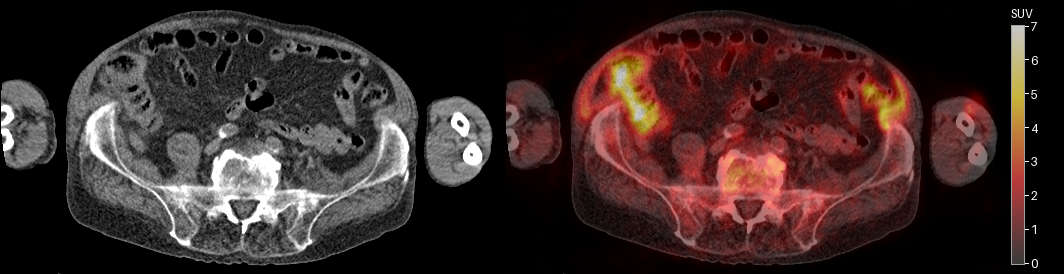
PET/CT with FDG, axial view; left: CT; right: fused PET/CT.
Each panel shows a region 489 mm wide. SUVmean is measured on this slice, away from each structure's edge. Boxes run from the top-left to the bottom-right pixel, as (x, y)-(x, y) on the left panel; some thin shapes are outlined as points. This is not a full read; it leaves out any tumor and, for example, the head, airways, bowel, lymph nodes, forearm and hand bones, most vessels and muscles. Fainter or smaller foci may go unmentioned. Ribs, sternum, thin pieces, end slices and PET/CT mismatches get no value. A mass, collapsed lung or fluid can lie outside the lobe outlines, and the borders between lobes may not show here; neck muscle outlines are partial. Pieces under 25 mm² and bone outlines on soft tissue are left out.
Pelvis.
The liver is at (132, 136)-(143, 149). The left iliac artery is at (268, 136)-(283, 152). The right iliac artery is at (215, 124)-(237, 138). Left iliac vein: (249, 140)-(274, 153). Right iliac vein: (204, 139)-(219, 155). The left deep back muscles are at (249, 227)-(288, 256), SUVmean 0.9. The right deep back muscles are at (198, 222)-(237, 253), SUVmean 0.8. The left gluteus medius is at (315, 177)-(400, 233), SUVmean 0.8. Right gluteus medius, outline (91, 162) (97, 162) (124, 184) (154, 199) (165, 210) (168, 223) (160, 224) (150, 216) (107, 203) (94, 195) (84, 184) (84, 170), SUVmean 0.8. Left iliopsoas, (295, 147)-(379, 190), SUVmean 1.0. Right iliopsoas (117, 133)-(199, 181): SUVmean 1.4. The left ilium is at outline (383, 119) (394, 122) (407, 139) (407, 179) (394, 176) (370, 186) (357, 187) (324, 207) (311, 224) (311, 243) (298, 250) (288, 236) (298, 210) (310, 204) (315, 194) (344, 193) (377, 169), SUVmean 1.4. The right ilium is at outline (112, 100) (116, 102) (114, 136) (117, 153) (127, 167) (147, 182) (176, 185) (177, 195) (197, 227) (190, 246) (184, 246) (171, 235) (172, 219) (160, 199) (151, 190) (104, 163) (86, 141) (87, 119) (97, 108), SUVmean 1.6. Sacrum outline (231, 151) (243, 157) (265, 157) (276, 177) (275, 190) (302, 188) (314, 194) (313, 200) (300, 209) (289, 204) (276, 214) (274, 220) (261, 213) (259, 220) (251, 221) (243, 232) (243, 221) (254, 215) (260, 203) (256, 198) (231, 198) (228, 201) (237, 223) (229, 220) (223, 212) (208, 215) (207, 210) (193, 201) (184, 203) (178, 195) (178, 185) (207, 187) (213, 184) (215, 165): SUVmean 2.2.
Further areas of uptake in the abdomen or pelvis: (107, 60)-(152, 132), (375, 97)-(398, 128) and (359, 85)-(374, 95); highest among them: peak above SUV 7, the top of the scale.